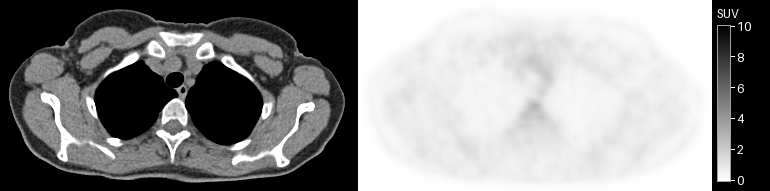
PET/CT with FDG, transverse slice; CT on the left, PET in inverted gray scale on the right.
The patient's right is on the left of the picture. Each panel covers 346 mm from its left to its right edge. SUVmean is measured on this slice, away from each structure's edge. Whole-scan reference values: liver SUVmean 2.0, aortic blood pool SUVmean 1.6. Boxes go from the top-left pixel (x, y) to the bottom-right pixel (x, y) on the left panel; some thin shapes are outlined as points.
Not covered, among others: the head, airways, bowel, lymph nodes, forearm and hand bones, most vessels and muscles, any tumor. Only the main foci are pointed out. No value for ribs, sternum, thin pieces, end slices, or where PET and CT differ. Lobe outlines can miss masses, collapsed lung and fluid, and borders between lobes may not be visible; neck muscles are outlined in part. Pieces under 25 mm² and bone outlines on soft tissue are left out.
Chest.
On this slice:
- Left upper lobe: (186, 63) to (261, 143); SUVmean 0.5, well below the liver
- Right upper lobe: (96, 61) to (176, 137); SUVmean 0.5, well below the liver
- Left deep back muscles: (179, 140) to (205, 160); SUVmean 0.8
- Right deep back muscles: (137, 138) to (167, 159); SUVmean 0.9
- Left clavicle: (196, 41) to (214, 58); SUVmean 1.0
- Right clavicle: (147, 40) to (164, 57)
- Left scapula: outline (306, 102) (313, 103) (313, 109) (300, 115) (296, 130) (282, 147) (282, 154) (288, 160) (286, 164) (278, 165) (269, 154) (252, 161) (234, 161) (240, 151) (251, 157) (261, 151) (270, 151) (291, 130) (298, 106)
- Right scapula: outline (43, 92) (57, 97) (61, 122) (73, 137) (106, 147) (109, 154) (88, 142) (80, 145) (72, 142) (66, 149) (66, 160) (61, 159) (58, 156) (61, 139) (54, 110) (42, 100); SUVmean 1.0
- Sternum: (160, 33) to (202, 45)
- Vertebra: (162, 98) to (187, 125) and (157, 130) to (188, 157); SUVmean 2.1
- Right ribs: (105, 52) to (138, 76) and (86, 98) to (96, 117) and (108, 138) to (121, 145)
- Left ribs: (222, 57) to (253, 80) and (262, 104) to (270, 119) and (231, 140) to (248, 149)